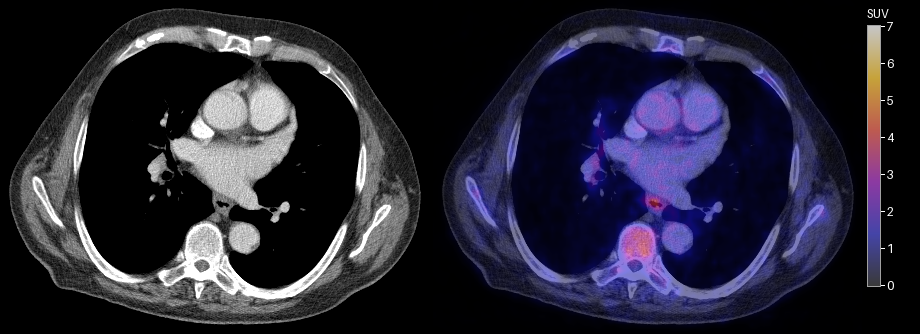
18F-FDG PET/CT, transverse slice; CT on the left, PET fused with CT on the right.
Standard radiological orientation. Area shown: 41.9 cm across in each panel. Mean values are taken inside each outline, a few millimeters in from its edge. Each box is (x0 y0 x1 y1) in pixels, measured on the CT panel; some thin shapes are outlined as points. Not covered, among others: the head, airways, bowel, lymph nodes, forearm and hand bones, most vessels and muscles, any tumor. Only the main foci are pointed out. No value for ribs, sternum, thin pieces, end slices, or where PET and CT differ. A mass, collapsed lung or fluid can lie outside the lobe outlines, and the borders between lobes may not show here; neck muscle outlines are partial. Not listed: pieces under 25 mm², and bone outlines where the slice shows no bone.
Thoracic level.
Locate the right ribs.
At (118 46 132 61) and (75 120 86 173) and outline 76,212 101,258 125,276 143,281 119,281 105,275 88,255 82,242 and (177 253 182 261) and (158 270 167 278).
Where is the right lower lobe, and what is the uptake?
At (79 145 212 271); SUVmean 0.4.
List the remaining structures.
Left atrium: (199 146 260 190); SUVmean 1.6
Left upper lobe: (256 62 358 201); SUVmean 0.4
Right deep back muscles: (151 280 192 299); SUVmean 0.9
Aorta: (204 92 246 130) and (228 222 260 255); SUVmean 1.7
Junction of the right ventricular outflow tract and the main pulmonary artery: (248 82 289 128); SUVmean 1.5
Right middle lobe: (85 45 209 162) and (218 55 251 84); SUVmean 0.5
Right upper lobe: (195 52 234 91)
Right scapula: outline 35,177 41,181 61,224 52,219 36,193 33,186
Left lower lobe: (230 188 352 287) and (256 191 283 205); SUVmean 0.5
Left deep back muscles: (204 285 243 307); SUVmean 1.0
Vertebrae (parts of two levels): (162 223 235 293) and (195 283 203 296); SUVmean 2.8
Sternum: (218 36 252 53)
Left ribs: (321 66 357 108) and (356 146 364 191) and outline 342,226 343,238 331,261 311,284 295,295 283,298 245,295 220,267 225,255 231,268 248,285 262,291 287,288 316,267
Left scapula: outline 383,205 390,207 387,214 370,231 362,249 351,255 361,244 376,212
There is a focus of increased uptake in the chest, left of the midline (peak SUV 3.9 in this picture), at (218 200 224 205).